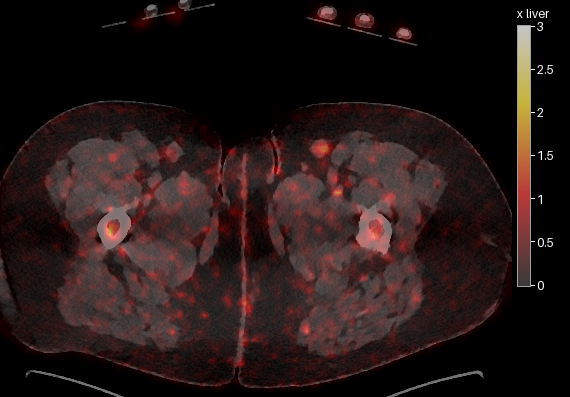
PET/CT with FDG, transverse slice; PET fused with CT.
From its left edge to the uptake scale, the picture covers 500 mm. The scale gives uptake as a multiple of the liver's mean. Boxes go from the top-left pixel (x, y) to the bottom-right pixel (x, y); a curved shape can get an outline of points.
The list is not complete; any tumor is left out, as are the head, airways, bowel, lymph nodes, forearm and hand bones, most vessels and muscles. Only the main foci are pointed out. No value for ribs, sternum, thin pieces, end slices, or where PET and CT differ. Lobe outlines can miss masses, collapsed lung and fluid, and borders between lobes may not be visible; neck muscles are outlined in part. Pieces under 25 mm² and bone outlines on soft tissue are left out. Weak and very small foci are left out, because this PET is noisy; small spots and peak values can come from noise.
Upper thighs.
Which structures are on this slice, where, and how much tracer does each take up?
Outlined structures:
- Left gluteus maximus: (306, 263) to (413, 349); about 0.2 x liver
- Right gluteus maximus: (67, 263) to (176, 342); about 0.2 x liver
- Left femur: (359, 206) to (392, 253); about 0.6 x liver
- Right femur: (98, 206) to (129, 248); about 0.6 x liver